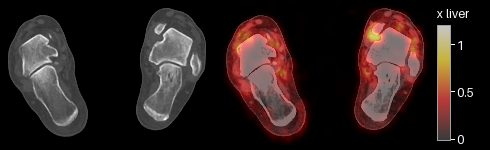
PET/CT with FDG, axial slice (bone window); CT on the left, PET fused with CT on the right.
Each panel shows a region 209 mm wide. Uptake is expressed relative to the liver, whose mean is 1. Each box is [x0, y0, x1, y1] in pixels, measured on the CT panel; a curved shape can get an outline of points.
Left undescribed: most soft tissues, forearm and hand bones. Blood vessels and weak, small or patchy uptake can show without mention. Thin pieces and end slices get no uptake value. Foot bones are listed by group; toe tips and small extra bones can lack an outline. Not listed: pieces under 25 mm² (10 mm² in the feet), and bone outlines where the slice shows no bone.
Ankle or foot level.
[{"structure": "left fibula", "location": "[188, 53, 201, 75]"}, {"structure": "left tibia", "location": "[154, 23, 167, 36]"}, {"structure": "left tarsal bones", "location": "[144, 27, 192, 121]", "uptake": "about 0.1 x liver"}, {"structure": "right tarsal bones", "location": "[21, 34, 77, 125]", "uptake": "about 0.1 x liver"}]